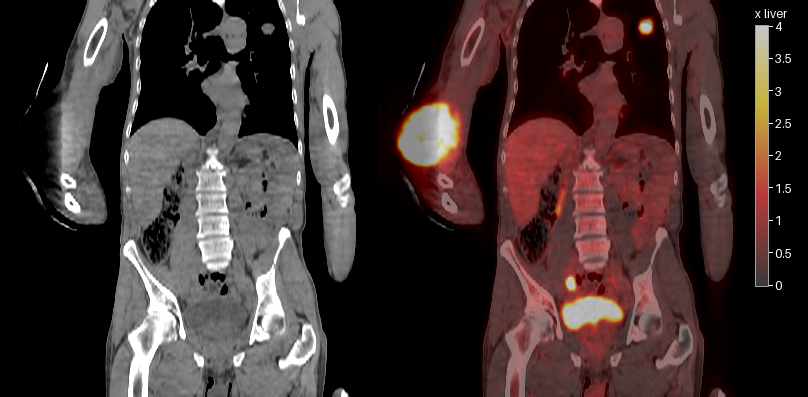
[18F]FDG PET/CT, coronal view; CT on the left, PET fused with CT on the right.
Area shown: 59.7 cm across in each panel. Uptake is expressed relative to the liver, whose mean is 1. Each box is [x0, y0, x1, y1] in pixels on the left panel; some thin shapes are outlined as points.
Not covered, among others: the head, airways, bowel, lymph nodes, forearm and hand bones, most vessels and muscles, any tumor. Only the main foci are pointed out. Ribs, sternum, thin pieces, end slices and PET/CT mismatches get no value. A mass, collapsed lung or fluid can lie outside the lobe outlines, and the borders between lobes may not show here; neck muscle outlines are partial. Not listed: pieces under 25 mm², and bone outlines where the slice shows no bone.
The plane lies in the middle of the trunk.
[{"structure": "urinary bladder", "location": "[185, 300, 245, 330]", "uptake": "peak above 4 times the liver's mean, the top of the scale"}, {"structure": "left kidney", "location": "[238, 156, 246, 177]"}, {"structure": "liver", "location": "[129, 119, 197, 224]", "uptake": "here 1.1 times the whole liver's mean"}, {"structure": "left lower lobe", "location": "[237, 50, 297, 146]", "uptake": "mean uptake 0.2 times the liver's"}, {"structure": "right lower lobe", "location": "[131, 53, 218, 133]", "uptake": "mean uptake 0.3 times the liver's"}, {"structure": "right middle lobe", "location": "[140, 59, 192, 83]"}, {"structure": "left upper lobe", "location": "[226, 0, 288, 71]", "uptake": "mean uptake 0.2 times the liver's"}, {"structure": "right upper lobe", "location": "[140, 0, 221, 65]", "uptake": "mean uptake 0.2 times the liver's"}, {"structure": "spleen", "location": "[271, 141, 293, 205]", "uptake": "mean uptake 0.6 times the liver's"}, {"structure": "stomach", "location": "[240, 138, 261, 155]", "uptake": "mean uptake 0.7 times the liver's"}, {"structure": "left atrium", "location": "[205, 75, 242, 105]", "uptake": "mean uptake 0.7 times the liver's"}, {"structure": "aorta", "location": "[218, 113, 241, 146] and [225, 19, 245, 33]", "uptake": "mean uptake 0.6 times the liver's"}, {"structure": "left iliac vein", "location": "[234, 259, 251, 296]"}, {"structure": "right iliac vein", "location": "[181, 256, 200, 296]"}, {"structure": "inferior vena cava", "location": "[183, 147, 195, 174]", "uptake": "mean uptake 0.8 times the liver's"}, {"structure": "pulmonary artery", "location": "[229, 38, 245, 52] and [190, 63, 202, 68]", "uptake": "mean uptake 0.6 times the liver's"}, {"structure": "left gluteus medius", "location": "[280, 238, 313, 321]", "uptake": "mean uptake 0.3 times the liver's"}, {"structure": "right gluteus medius", "location": "[113, 259, 131, 330]", "uptake": "mean uptake 0.4 times the liver's"}, {"structure": "left gluteus minimus", "location": "outline 276,272 280,272 286,299 290,303 297,321 290,321 287,318 281,297 275,287", "uptake": "mean uptake 0.4 times the liver's"}, {"structure": "right gluteus minimus", "location": "[130, 266, 145, 324]", "uptake": "mean uptake 0.4 times the liver's"}, {"structure": "left psoas", "location": "[227, 178, 254, 258]", "uptake": "mean uptake 0.3 times the liver's"}, {"structure": "left iliopsoas", "location": "[255, 244, 274, 274]"}, {"structure": "right iliopsoas", "location": "outline 186,194 190,194 195,206 196,233 194,249 188,268 181,278 178,290 176,293 172,293 148,271 143,259 146,259 147,263 152,263 153,266 169,265 171,244 180,221 181,203", "uptake": "mean uptake 0.4 times the liver's"}, {"structure": "left ilium and acetabulum", "location": "outline 281,228 287,228 289,237 286,238 282,249 278,253 274,266 274,290 283,315 280,318 269,318 268,321 264,322 264,327 268,331 267,340 253,340 250,343 252,325 258,305 257,281 260,275 265,275 273,265 275,253 279,246", "uptake": "mean uptake 0.6 times the liver's"}, {"structure": "left inferior pubic (ischiopubic) ramus and ischium", "location": "[233, 353, 244, 365]"}, {"structure": "right ilium and acetabulum", "location": "outline 127,241 133,241 138,258 143,263 144,268 150,272 153,278 160,281 163,288 173,294 179,309 185,337 180,337 180,328 177,324 173,324 167,315 151,315 148,312 150,297 145,287 145,281 139,274 132,259 124,255 123,252 123,247 126,246", "uptake": "mean uptake 0.8 times the liver's"}, {"structure": "right inferior pubic (ischiopubic) ramus", "location": "[194, 353, 203, 365]"}, {"structure": "sacrum", "location": "[207, 263, 227, 271]"}, {"structure": "left femur", "location": "[280, 325, 316, 368] and [262, 313, 285, 333]", "uptake": "mean uptake 0.3 times the liver's"}, {"structure": "right femur", "location": "[128, 313, 175, 396]", "uptake": "mean uptake 0.5 times the liver's"}, {"structure": "left humerus", "location": "[323, 94, 338, 146] and [334, 175, 349, 193]", "uptake": "mean uptake 0.2 times the liver's"}, {"structure": "right humerus", "location": "[84, 19, 106, 65]", "uptake": "mean uptake 0.5 times the liver's"}, {"structure": "left scapula", "location": "[297, 0, 304, 24]"}, {"structure": "vertebrae (parts of six levels)", "location": "[216, 0, 223, 5] and [203, 150, 221, 168] and [196, 169, 226, 190] and [193, 191, 227, 215] and [197, 216, 228, 237] and [199, 238, 232, 258]", "uptake": "mean uptake 1.0 times the liver's"}, {"structure": "right ribs", "location": "[150, 0, 156, 5] and [139, 19, 144, 27] and [136, 38, 140, 46] and [136, 56, 139, 71] and [137, 78, 140, 93] and [133, 100, 137, 115] and [127, 122, 130, 137] and [125, 150, 127, 162]"}, {"structure": "left ribs", "location": "[279, 0, 285, 12] and [286, 22, 290, 30] and [289, 41, 292, 52] and [290, 66, 294, 80] and [292, 91, 296, 102] and [293, 113, 297, 127] and [299, 141, 301, 152] and [297, 172, 299, 183]"}]
An area of increased uptake lies at the level of the lower chest or upper abdomen, 26 cm right of the midline, covering [21, 100, 83, 165]; peak above 4 times the liver's mean, the top of the scale. There is a focus of increased uptake in the left lung field, in or next to the left upper lobe (peak above 4 times the liver's mean, the top of the scale), at [261, 19, 276, 33].
Further areas of uptake in the abdomen or pelvis: [188, 275, 198, 290]; peak above 4 times the liver's mean, the top of the scale.